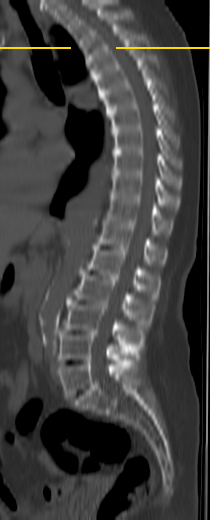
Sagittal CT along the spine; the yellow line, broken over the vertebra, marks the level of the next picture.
Level: T3.
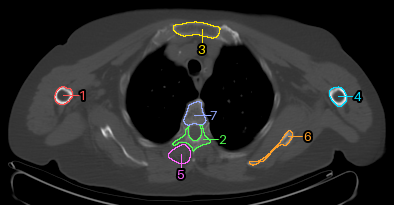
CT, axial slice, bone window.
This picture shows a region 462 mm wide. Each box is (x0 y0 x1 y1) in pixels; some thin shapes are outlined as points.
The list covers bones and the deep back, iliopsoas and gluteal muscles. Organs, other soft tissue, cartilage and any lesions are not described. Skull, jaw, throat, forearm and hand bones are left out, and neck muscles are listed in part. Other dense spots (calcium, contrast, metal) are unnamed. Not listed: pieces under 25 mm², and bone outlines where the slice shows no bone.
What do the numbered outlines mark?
1: right humerus
2: T4 vertebra
3: sternum
4: left humerus
5: right deep back muscles
6: left scapula
7: T3 vertebra
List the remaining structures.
Right scapula: outline 106,125 110,128 116,140 132,157 140,161 145,161 146,164 132,160 124,153 121,146 113,138 105,137 101,128
Left deep back muscles: (197 146 218 163)
Right ribs: (144 37 159 55) and (120 75 128 94) and (122 110 130 125) and (177 126 183 138) and (139 139 154 146)
Left ribs: (234 34 240 43) and (261 60 271 79) and (274 93 279 108) and (259 120 271 138) and (206 126 209 135) and (224 153 244 157)